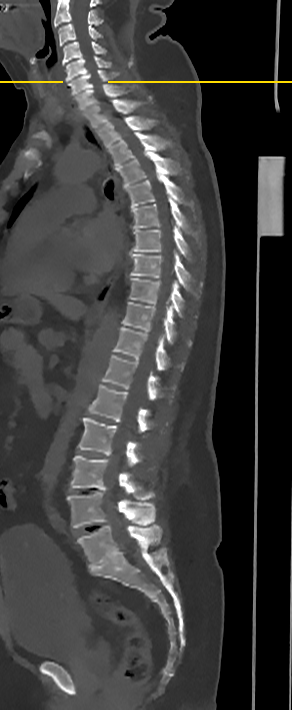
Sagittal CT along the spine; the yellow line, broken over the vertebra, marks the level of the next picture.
Level: C6.
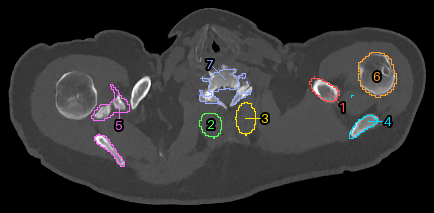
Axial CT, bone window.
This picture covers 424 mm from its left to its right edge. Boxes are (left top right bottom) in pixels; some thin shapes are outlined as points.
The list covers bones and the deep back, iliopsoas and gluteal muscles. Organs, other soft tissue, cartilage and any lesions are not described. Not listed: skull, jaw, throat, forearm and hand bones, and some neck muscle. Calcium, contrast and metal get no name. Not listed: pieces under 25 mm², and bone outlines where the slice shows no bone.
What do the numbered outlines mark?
1: left clavicle
2: right deep back muscles (part)
3: left deep back muscles (part)
4: left scapula
5: right scapula
6: left humerus
7: C6 vertebra
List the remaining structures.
Part of C7: (237 85 251 92)
Right clavicle: (130 73 150 108)
Right humerus: (54 70 98 120)